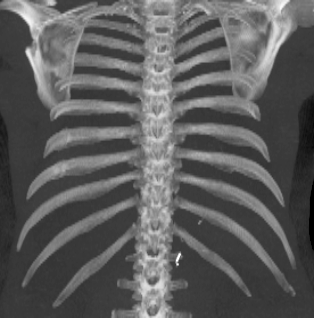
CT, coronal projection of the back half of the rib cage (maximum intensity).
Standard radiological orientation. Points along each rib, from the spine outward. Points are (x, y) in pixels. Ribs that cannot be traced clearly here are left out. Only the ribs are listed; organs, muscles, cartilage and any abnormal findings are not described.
Right 1st rib: (131, 3) (111, 14)
Right 2nd rib: (131, 14)
Right 3rd rib: (131, 29) (110, 24) (90, 23)
Right 4th rib: (131, 47) (111, 42) (90, 38)
Right 5th rib: (130, 66) (109, 63) (89, 60)
Right 6th rib: (128, 86) (107, 82) (87, 81)
Right 7th rib: (127, 108) (106, 106) (86, 106)
Right 8th rib: (128, 133) (107, 133) (86, 135)
Right 9th rib: (129, 156) (108, 160) (87, 164)
Right 10th rib: (129, 176) (107, 185) (86, 190)
Right 11th rib: (126, 204) (105, 214) (83, 225)
Right 12th rib: (124, 238) (103, 259) (81, 275)
Left 1st rib: (189, 4)
Left 2nd rib: (189, 14) (210, 1)
Left 3rd rib: (190, 26) (210, 18)
Left 4th rib: (190, 45) (211, 35)
Left 5th rib: (188, 64) (210, 56)
Left 6th rib: (186, 85) (208, 78) (229, 78)
Left 7th rib: (186, 105) (207, 101) (227, 104)
Left 8th rib: (186, 129) (207, 128) (228, 134)
Left 9th rib: (187, 154) (208, 157) (229, 163)
Left 10th rib: (187, 178) (207, 184) (228, 191)
Left 11th rib: (185, 204) (205, 213) (225, 222)
Left 12th rib: (183, 234) (203, 251) (223, 264)